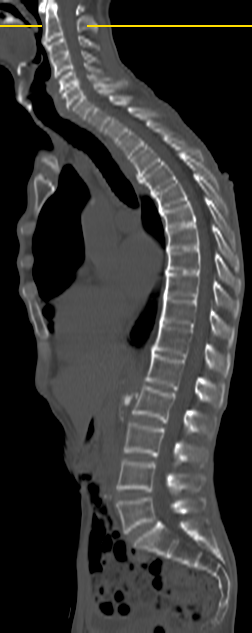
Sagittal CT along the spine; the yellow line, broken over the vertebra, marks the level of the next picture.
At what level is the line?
The slice is at C2.
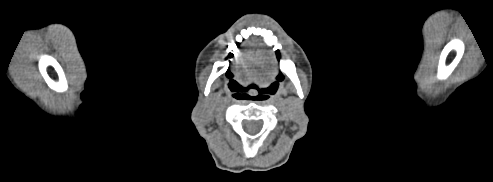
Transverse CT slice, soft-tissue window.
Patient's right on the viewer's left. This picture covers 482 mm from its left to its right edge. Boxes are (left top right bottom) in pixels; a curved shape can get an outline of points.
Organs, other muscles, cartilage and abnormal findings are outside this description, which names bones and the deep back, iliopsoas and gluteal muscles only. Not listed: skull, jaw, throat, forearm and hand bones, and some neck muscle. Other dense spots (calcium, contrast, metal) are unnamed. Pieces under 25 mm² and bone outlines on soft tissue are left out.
| Structure | Location |
|---|---|
| C2 | (227 103 275 156) |
| left humerus | (437 39 463 79) |
| right humerus | (38 55 67 92) |